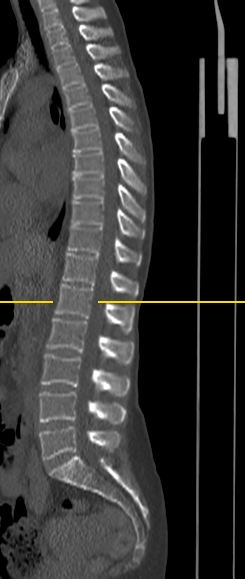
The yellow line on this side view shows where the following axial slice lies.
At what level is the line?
The line runs through the body of L1.
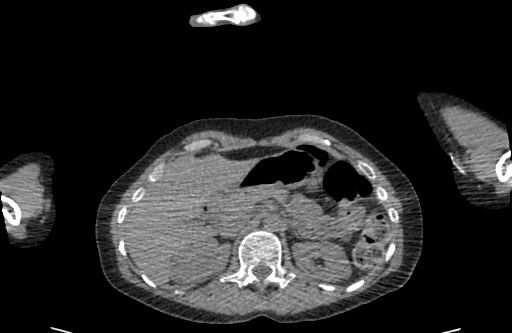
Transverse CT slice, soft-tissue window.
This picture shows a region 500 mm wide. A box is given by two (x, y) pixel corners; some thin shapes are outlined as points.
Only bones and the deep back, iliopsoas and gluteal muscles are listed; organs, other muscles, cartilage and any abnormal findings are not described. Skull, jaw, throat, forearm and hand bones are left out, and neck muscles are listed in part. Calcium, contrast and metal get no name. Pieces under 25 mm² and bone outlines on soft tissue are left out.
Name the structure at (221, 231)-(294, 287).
L1 vertebra.
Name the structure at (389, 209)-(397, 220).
Left 9th rib.
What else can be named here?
Left deep back muscles: (268, 280)-(327, 311)
Left 8th rib: (377, 188)-(385, 199)
Right humerus: (3, 197)-(20, 225)
Left 11th rib: (348, 280)-(364, 290)
Left 12th rib: (320, 285)-(334, 290)
Left 7th rib: (358, 161)-(374, 177)
Left 10th rib: (386, 244)-(394, 259)
Left humerus: (496, 154)-(511, 181)
Right 9th rib: (118, 208)-(125, 222)
Right deep back muscles: (189, 285)-(257, 311)
Right 10th rib: (120, 241)-(125, 254)
Right 11th rib: (143, 275)-(154, 287)
Right 8th rib: (134, 188)-(143, 199)